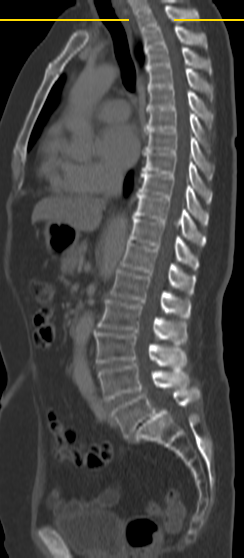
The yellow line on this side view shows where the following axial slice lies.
The line crosses the T1 vertebral body.
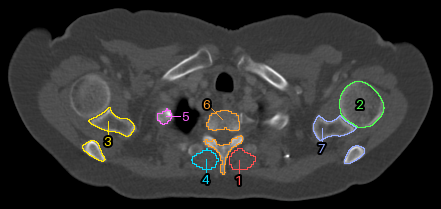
CT, axial slice, bone window.
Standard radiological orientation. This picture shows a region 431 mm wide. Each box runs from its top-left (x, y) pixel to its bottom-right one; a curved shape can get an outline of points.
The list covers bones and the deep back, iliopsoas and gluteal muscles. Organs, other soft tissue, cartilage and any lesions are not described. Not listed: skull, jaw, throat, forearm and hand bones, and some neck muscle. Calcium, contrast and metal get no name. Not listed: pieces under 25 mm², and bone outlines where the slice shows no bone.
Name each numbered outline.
1: left paraspinal muscles
2: left humerus
3: right scapula
4: right paraspinal muscles
5: right rib 1
6: T1
7: left scapula
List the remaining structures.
Part of T2: (188, 144) to (202, 155) and (245, 145) to (255, 152) and (203, 136) to (213, 140)
Left rib 1: (265, 115) to (287, 129)
Right rib 2: (180, 144) to (186, 149)
Left clavicle: outline (242, 57) (277, 72) (286, 81) (287, 90) (279, 89) (260, 75) (239, 65)
Right clavicle: (162, 49) to (211, 81)
Right humerus: (69, 74) to (110, 119)